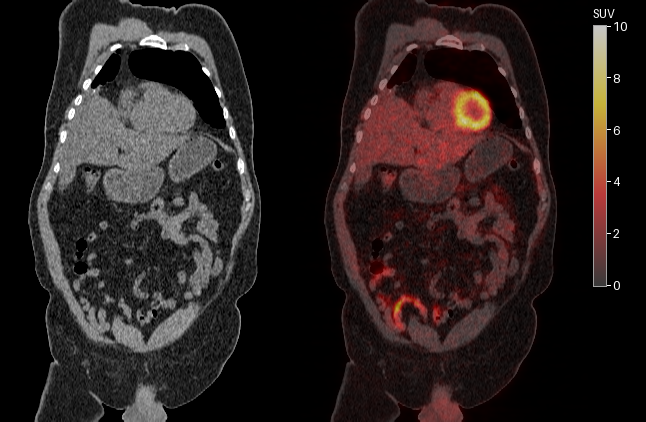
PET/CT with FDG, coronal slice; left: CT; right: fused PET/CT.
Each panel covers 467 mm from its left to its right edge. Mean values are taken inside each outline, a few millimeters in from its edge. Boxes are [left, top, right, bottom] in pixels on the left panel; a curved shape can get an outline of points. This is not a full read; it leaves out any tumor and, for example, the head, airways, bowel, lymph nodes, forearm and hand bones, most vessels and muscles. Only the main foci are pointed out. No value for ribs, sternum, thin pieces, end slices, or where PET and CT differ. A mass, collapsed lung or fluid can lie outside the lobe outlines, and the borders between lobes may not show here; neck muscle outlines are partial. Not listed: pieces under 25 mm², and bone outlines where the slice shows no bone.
The plane lies in the front part of the trunk.
Structures:
Liver: [59, 96, 184, 188]; SUVmean 2.1
Right middle lobe: [92, 83, 103, 87]
Left upper lobe: [129, 51, 224, 127]; SUVmean 0.3, well below the liver
Right upper lobe: [94, 54, 119, 82]; SUVmean 0.5, well below the liver
Stomach: [103, 167, 163, 202] and [167, 137, 215, 183]; SUVmean 0.9, below the liver
Myocardium: [161, 94, 196, 132]; SUVmean 6.4, well above the liver
Left ventricle: [169, 101, 192, 128]; SUVmean 4.9, well above the liver
Right ventricle: [130, 83, 171, 134]; SUVmean 2.4, similar to the liver
Sternum: [141, 34, 165, 48]
Right ribs: [111, 45, 121, 50] and [95, 66, 100, 74] and [84, 81, 90, 89] and [75, 96, 81, 104] and [68, 109, 74, 119] and [61, 131, 65, 142] and [54, 163, 58, 172]
Left ribs: [201, 68, 208, 76] and [214, 88, 219, 97] and [223, 109, 227, 119] and [230, 128, 233, 138] and [238, 159, 243, 168]
There is increased uptake outside the named organs at [97, 298, 107, 316] (peak SUV 6.9 in this picture).